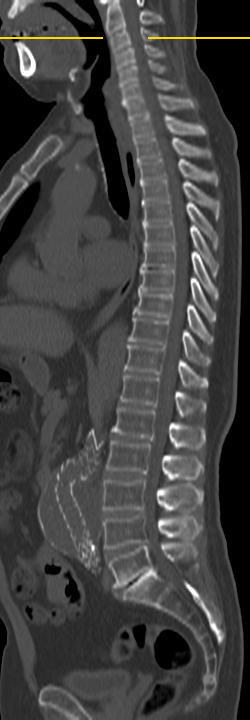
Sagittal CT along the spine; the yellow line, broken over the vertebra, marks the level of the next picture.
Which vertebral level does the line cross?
The line crosses the C3 vertebral body.
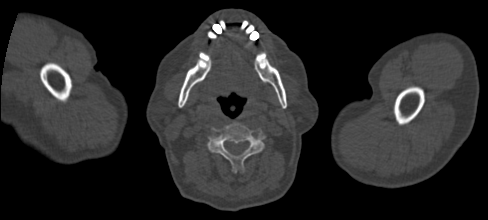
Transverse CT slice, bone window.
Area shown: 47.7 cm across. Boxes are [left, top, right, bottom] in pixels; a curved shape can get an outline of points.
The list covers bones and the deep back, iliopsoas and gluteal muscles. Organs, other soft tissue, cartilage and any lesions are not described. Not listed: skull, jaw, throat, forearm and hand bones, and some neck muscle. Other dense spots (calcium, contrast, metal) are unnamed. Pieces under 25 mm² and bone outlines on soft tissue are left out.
C3 vertebra: [207, 124, 266, 173]. The left humerus is at [393, 85, 425, 125]. Right humerus at [40, 61, 71, 102].